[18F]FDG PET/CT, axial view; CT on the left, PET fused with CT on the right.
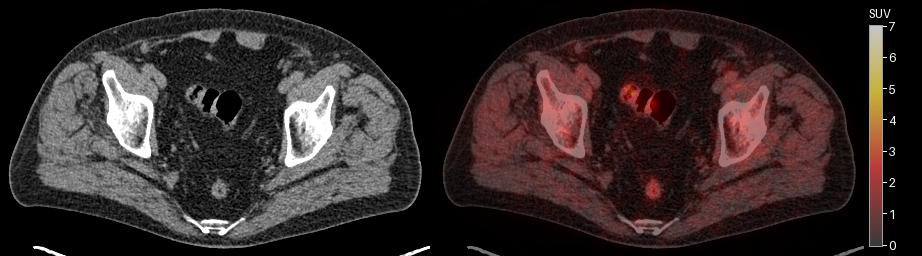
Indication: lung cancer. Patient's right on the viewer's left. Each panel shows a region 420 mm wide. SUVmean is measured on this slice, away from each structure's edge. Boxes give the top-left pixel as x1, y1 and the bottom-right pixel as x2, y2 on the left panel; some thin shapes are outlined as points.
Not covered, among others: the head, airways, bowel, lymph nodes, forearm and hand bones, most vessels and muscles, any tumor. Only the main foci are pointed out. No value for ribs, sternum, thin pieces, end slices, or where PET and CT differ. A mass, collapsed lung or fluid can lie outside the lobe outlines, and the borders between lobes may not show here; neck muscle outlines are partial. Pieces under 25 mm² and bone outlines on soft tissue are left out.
The slice passes through the pelvis.
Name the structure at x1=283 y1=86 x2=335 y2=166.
Left ilium and acetabulum, SUVmean about 1.4.
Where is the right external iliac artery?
At x1=142 y1=64 x2=155 y2=74.
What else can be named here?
Right external iliac vein: x1=153 y1=70 x2=166 y2=88
Left external iliac artery: x1=291 y1=70 x2=302 y2=82
Sacrum: outline 185,216 189,216 197,223 203,220 219,220 233,224 240,218 242,220 231,226 224,234 220,234 220,230 216,228 203,232 199,226
Right iliopsoas: x1=102 y1=56 x2=153 y2=95; SUVmean about 1.0
Right gluteus medius: x1=40 y1=83 x2=96 y2=155; SUVmean about 1.0
Right gluteus minimus: outline 86,72 93,75 95,100 115,136 116,145 103,137 83,112 79,87; SUVmean about 0.7
Left gluteus maximus: outline 377,163 386,164 389,172 387,185 381,191 331,200 270,228 243,229 271,198 280,193 320,176; SUVmean about 0.7
Left iliopsoas: x1=290 y1=66 x2=344 y2=98; SUVmean about 1.1
Left gluteus medius: x1=337 y1=93 x2=393 y2=165; SUVmean about 0.9
Right ilium and acetabulum: x1=103 y1=70 x2=153 y2=157; SUVmean about 1.4
Left gluteus minimus: outline 348,87 358,92 355,122 338,148 329,157 316,162 333,134; SUVmean about 0.9
Left external iliac vein: x1=279 y1=78 x2=292 y2=92
Right gluteus maximus: outline 43,146 52,147 71,158 109,164 135,176 161,193 187,228 171,228 107,195 46,182 39,168; SUVmean about 0.7